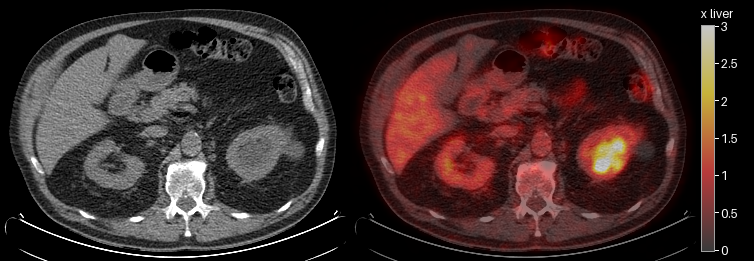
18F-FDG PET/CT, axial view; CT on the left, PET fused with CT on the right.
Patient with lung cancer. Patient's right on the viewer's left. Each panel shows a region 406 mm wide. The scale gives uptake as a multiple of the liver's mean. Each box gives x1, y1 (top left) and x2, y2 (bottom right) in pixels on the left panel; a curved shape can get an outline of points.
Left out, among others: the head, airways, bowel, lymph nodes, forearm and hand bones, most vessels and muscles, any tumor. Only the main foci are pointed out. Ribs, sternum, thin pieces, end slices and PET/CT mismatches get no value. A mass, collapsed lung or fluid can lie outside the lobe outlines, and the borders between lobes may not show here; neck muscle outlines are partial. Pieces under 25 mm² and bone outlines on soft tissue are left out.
Abdomen.
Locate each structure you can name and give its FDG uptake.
Anatomy and uptake:
Left adrenal: x1=205 y1=116 x2=216 y2=128
Left kidney: x1=226 y1=126 x2=286 y2=179; about 1.9 x liver
Right kidney: x1=85 y1=140 x2=144 y2=189; about 1.1 x liver
Liver: x1=36 y1=34 x2=147 y2=171; mean uptake on this slice 1.0 times the whole liver's mean
Pancreas: x1=150 y1=83 x2=199 y2=113 and x1=203 y1=97 x2=211 y2=105; about 0.7 x liver
Stomach with its contents: x1=120 y1=48 x2=180 y2=91; about 0.4 x liver
Aorta: x1=181 y1=131 x2=200 y2=155; about 0.8 x liver
IVC: x1=143 y1=125 x2=167 y2=137; about 0.8 x liver
Portal or splenic vein: x1=139 y1=107 x2=163 y2=120 and x1=182 y1=105 x2=197 y2=113
Left paraspinal muscles: x1=192 y1=212 x2=254 y2=239; about 0.3 x liver
Right paraspinal muscles: x1=121 y1=217 x2=183 y2=239; about 0.3 x liver
Right psoas muscle: x1=160 y1=194 x2=163 y2=200
Vertebra: x1=161 y1=162 x2=216 y2=221 and x1=185 y1=228 x2=189 y2=235; about 0.7 x liver
Right ribs: x1=33 y1=159 x2=37 y2=166 and x1=79 y1=211 x2=93 y2=218 and x1=130 y1=217 x2=142 y2=220
Left ribs: x1=317 y1=139 x2=323 y2=154 and x1=278 y1=202 x2=291 y2=211 and x1=232 y1=213 x2=249 y2=218
On PET there is increased uptake at x1=243 y1=139 x2=274 y2=172, in or next to the left kidney (peak above the display maximum of 3 x liver).